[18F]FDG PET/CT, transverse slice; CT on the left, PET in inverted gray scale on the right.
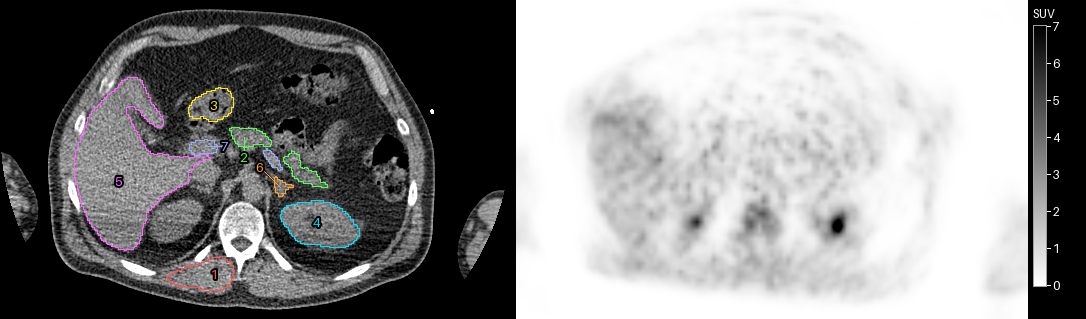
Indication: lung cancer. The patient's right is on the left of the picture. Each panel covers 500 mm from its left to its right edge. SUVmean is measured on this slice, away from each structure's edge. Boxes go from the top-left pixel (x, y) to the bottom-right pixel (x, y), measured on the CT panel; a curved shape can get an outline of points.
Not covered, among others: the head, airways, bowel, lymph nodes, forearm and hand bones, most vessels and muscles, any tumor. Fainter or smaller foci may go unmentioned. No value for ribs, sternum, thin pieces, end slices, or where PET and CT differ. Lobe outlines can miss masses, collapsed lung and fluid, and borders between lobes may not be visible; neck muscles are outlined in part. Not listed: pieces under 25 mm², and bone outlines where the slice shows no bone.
The slice passes through the abdomen.
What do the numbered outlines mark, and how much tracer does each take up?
1: right deep back muscles, SUVmean about 1.4
2: pancreas, SUVmean about 1.2
3: stomach, SUVmean about 0.4
4: left kidney, SUVmean about 2.2
5: liver, SUVmean about 1.7
6: left adrenal gland
7: portal and splenic vein, SUVmean about 1.8
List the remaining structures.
Right adrenal gland: (191, 184) to (213, 193)
Gallbladder: (127, 107) to (148, 133)
Right kidney: (151, 199) to (202, 241); SUVmean about 2.2
Aorta: (241, 176) to (263, 201); SUVmean about 1.2
Inferior vena cava: (189, 160) to (220, 183); SUVmean about 1.2
Left deep back muscles: (244, 259) to (317, 296); SUVmean about 1.5
Vertebra: (218, 202) to (263, 273); SUVmean about 3.0
Right ribs: (101, 79) to (113, 87) and (75, 113) to (85, 130) and (69, 180) to (77, 207) and (195, 247) to (209, 260) and (121, 261) to (153, 273)
Left ribs: (397, 119) to (408, 133) and (409, 182) to (416, 204) and (266, 244) to (291, 269) and (337, 264) to (370, 278)
On PET there is increased uptake at (314, 214) to (328, 235), in or next to the left kidney (peak over SUV 7, where the scale ends). On PET there is increased uptake at (174, 217) to (184, 227), in or next to the right kidney (peak SUV 6.0 in this picture).